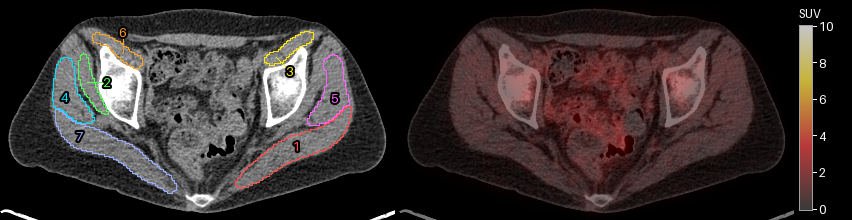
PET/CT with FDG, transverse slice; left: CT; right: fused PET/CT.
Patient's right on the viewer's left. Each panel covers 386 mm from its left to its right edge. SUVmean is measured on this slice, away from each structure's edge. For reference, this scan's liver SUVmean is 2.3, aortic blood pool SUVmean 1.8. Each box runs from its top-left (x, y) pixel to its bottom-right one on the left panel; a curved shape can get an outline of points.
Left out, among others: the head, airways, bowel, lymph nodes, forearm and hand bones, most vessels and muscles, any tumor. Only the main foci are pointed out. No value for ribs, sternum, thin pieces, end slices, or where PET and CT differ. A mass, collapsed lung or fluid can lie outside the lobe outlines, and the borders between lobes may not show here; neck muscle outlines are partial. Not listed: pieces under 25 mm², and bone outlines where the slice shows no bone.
Pelvic level.
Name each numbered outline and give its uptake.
1: left gluteus maximus, SUVmean about 0.6
2: right gluteus minimus, SUVmean about 0.9
3: left iliopsoas, SUVmean about 0.8
4: right gluteus medius, SUVmean about 0.8
5: left gluteus medius, SUVmean about 0.8
6: right iliopsoas, SUVmean about 0.9
7: right gluteus maximus, SUVmean about 0.6
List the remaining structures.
Left external iliac or femoral artery: (261, 51) to (268, 57)
Right external iliac or femoral artery: (133, 49) to (142, 56)
Left external iliac or femoral vein: (253, 55) to (262, 66)
Right external iliac or femoral vein: (141, 55) to (149, 65)
Left gluteus minimus: outline (317, 51) (323, 52) (323, 60) (316, 97) (305, 114) (294, 119) (292, 117) (306, 93); SUVmean about 0.9
Left ilium and acetabulum: (263, 47) to (306, 126); SUVmean about 1.2
Right ilium and acetabulum: (98, 46) to (140, 128); SUVmean about 1.2
Coccyx or lowest sacrum: (189, 195) to (212, 205)